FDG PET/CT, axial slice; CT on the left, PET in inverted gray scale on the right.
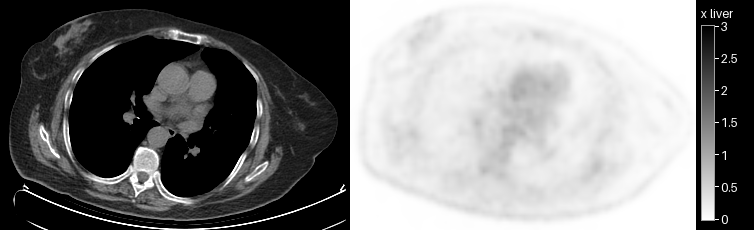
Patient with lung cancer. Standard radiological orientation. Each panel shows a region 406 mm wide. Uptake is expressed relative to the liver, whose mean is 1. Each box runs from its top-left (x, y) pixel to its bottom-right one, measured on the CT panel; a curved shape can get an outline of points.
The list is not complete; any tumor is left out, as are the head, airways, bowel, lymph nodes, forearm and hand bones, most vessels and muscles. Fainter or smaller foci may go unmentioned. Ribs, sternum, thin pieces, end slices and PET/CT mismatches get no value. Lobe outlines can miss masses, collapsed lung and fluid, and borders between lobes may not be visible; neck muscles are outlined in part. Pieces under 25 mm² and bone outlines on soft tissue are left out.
Thoracic level.
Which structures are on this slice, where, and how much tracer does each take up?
The left lower lobe is at (162, 134) to (231, 196), mean uptake 0.3 times the liver's. Right lower lobe, (70, 102) to (157, 177), mean uptake 0.3 times the liver's. Right middle lobe, (72, 46) to (157, 114), mean uptake 0.2 times the liver's. The left upper lobe is at (191, 48) to (256, 168), mean uptake 0.2 times the liver's. Right upper lobe (123, 37) to (198, 73): mean uptake 0.2 times the liver's. Aorta, (158, 65) to (188, 95) and (146, 127) to (169, 147), mean uptake 0.8 times the liver's. The pulmonary artery is at (189, 72) to (213, 101) and (194, 149) to (198, 153), mean uptake 0.7 times the liver's. Left deep back muscles (139, 191) to (167, 206): mean uptake 0.4 times the liver's. Right deep back muscles (109, 183) to (132, 197): mean uptake 0.4 times the liver's. Left scapula at (245, 162) to (267, 181). Right scapula at (40, 127) to (58, 157). Sternum: (174, 30) to (200, 43). The vertebrae (parts of two levels) are at (130, 148) to (158, 185) and (131, 181) to (151, 194). The right ribs are at (91, 46) to (112, 60) and (72, 68) to (83, 82) and (65, 93) to (71, 108) and (63, 123) to (71, 159) and (93, 167) to (131, 183). Left ribs at (245, 64) to (258, 81) and (257, 101) to (261, 117) and (250, 129) to (258, 146) and (223, 155) to (244, 186) and outline (157, 173) (159, 174) (159, 180) (162, 186) (167, 192) (188, 202) (177, 201) (164, 196) (156, 186) (154, 178).